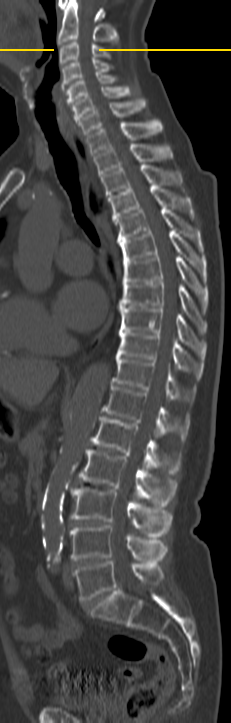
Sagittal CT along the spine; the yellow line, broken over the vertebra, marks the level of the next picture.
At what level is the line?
The slice is at C3.
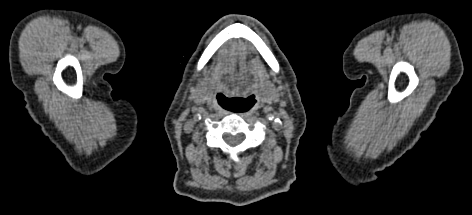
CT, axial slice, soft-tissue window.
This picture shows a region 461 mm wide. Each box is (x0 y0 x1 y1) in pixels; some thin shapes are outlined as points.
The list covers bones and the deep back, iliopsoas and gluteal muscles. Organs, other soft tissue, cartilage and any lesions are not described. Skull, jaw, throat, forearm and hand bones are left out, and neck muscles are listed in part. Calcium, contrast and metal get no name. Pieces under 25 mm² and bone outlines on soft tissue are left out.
C3 at (205 114 265 161). The left humerus is at (388 61 417 103). Right humerus: (53 55 82 99).